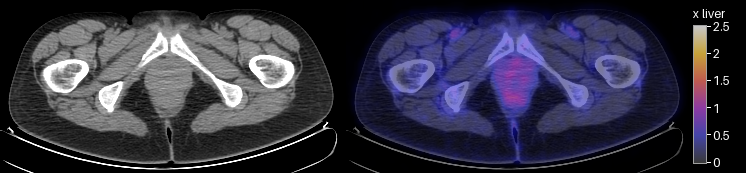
18F-FDG PET/CT, axial view; CT on the left, PET fused with CT on the right.
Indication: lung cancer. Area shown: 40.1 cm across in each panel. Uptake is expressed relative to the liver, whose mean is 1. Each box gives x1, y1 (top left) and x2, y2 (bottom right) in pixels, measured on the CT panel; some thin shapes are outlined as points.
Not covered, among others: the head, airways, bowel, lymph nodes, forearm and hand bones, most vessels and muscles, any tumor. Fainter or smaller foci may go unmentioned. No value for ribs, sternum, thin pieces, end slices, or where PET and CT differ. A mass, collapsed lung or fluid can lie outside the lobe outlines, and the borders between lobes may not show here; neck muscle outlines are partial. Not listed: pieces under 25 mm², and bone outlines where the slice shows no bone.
Pelvic level.
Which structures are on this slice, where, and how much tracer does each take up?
Left gluteus maximus, x1=193 y1=92 x2=290 y2=133, mean uptake 0.2 times the liver's. The right gluteus maximus is at x1=51 y1=98 x2=145 y2=134, mean uptake 0.2 times the liver's. Left iliopsoas: x1=239 y1=40 x2=257 y2=54. Right iliopsoas x1=76 y1=44 x2=94 y2=59: mean uptake 0.3 times the liver's. Left ischium and pubic bone, outline 177,33 203,67 217,79 240,88 241,97 235,106 226,103 220,89 208,76 170,49 170,39, mean uptake 0.5 times the liver's. Right ischium, x1=99 y1=82 x2=122 y2=111, mean uptake 0.5 times the liver's. Right pubic bone outline 159,33 165,37 167,49 138,67 143,55: mean uptake 0.5 times the liver's. Left femur x1=249 y1=55 x2=293 y2=87: mean uptake 0.2 times the liver's. The right femur is at x1=43 y1=59 x2=88 y2=92, mean uptake 0.3 times the liver's.